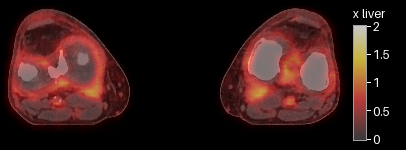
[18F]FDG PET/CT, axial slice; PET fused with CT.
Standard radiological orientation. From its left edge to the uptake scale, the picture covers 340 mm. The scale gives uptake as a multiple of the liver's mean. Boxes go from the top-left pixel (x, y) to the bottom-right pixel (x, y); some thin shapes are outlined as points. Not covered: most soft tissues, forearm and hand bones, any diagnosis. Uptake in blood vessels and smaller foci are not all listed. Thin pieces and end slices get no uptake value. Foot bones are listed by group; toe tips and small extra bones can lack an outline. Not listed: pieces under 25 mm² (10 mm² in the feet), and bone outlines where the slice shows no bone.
At or near the knees.
| Structure | Location | Uptake |
|---|---|---|
| left femur | (248, 37) to (285, 80) and (299, 49) to (330, 90) | mean uptake 0.1 times the liver's away from the focus |
| right femur | (17, 58) to (38, 83) and (77, 46) to (95, 63) | - |
| right tibia | (45, 46) to (83, 83) | mean uptake 0.3 times the liver's |
There is a focus of increased uptake in the left knee region, next to the left femur (peak uptake 1.1 times the liver's mean), at (281, 54) to (301, 82). There is a focus of increased uptake in the right knee region, next to the right tibia (peak uptake 1.1 times the liver's mean), at (51, 79) to (69, 89). Focal uptake at the edge of the left femur, at (245, 55) to (250, 65): peak uptake 1.0 times the liver's mean. Focal uptake in the right knee region, next to the right tibia, at (39, 59) to (46, 64): peak uptake 1.0 times the liver's mean. A blood vessel, other physiologic uptake, inflammation or a lesion can look like this.